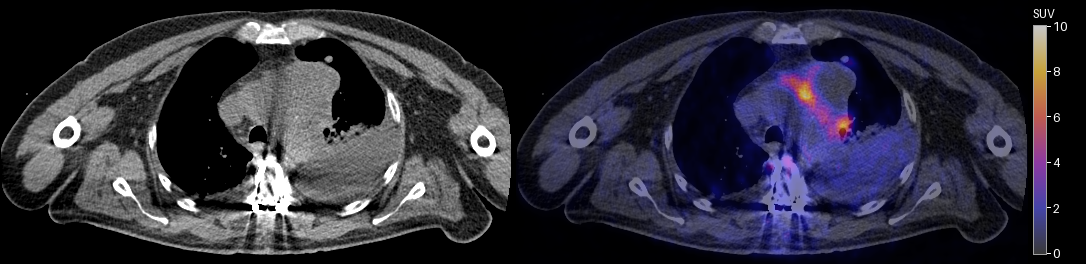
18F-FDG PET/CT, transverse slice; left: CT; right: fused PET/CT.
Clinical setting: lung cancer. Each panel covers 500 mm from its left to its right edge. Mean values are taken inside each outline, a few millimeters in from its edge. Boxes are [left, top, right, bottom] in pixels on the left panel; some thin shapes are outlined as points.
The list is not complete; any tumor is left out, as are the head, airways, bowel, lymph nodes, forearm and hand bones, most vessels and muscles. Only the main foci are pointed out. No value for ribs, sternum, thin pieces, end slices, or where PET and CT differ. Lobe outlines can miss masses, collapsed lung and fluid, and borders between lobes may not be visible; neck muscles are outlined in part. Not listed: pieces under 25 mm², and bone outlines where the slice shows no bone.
Thoracic level.
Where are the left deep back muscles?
At [283, 221, 305, 234].
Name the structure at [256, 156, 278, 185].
Vertebra.
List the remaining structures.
Right upper lobe: [157, 38, 254, 202]; SUVmean 0.4
Right scapula: outline 118,176 124,178 143,210 167,218 168,223 163,224 159,220 149,218 140,210 131,196 117,191 114,183
Sternum: [255, 24, 289, 44]
Right deep back muscles: [221, 212, 259, 234]; SUVmean 1.2
Right humerus: [53, 115, 80, 147]; SUVmean 0.6
Left scapula: outline 418,181 421,181 424,185 424,190 418,197 403,202 392,214 385,219 377,224 373,223 372,221 373,219 384,216 395,210 400,202 408,194
Left upper lobe: outline 318,40 339,41 359,58 382,94 384,114 388,118 384,121 384,129 372,126 365,119 351,135 343,128 342,112 332,104 344,84 342,61 335,54 317,56 314,60 297,54 300,47; SUVmean 0.4
Left humerus: [471, 125, 494, 155]; SUVmean 0.6
Right ribs: [149, 126, 156, 148] and [160, 175, 170, 191] and [178, 200, 197, 211]
Aorta: [276, 115, 311, 158] and [245, 84, 270, 111]; SUVmean 1.4
Left ribs: [388, 91, 399, 122] and [385, 163, 396, 183] and [340, 200, 368, 214]
An area of increased uptake lies in the chest, left of the midline, next to the aorta, covering [263, 65, 337, 142]; peak SUV 9.3 in this picture. There is a focus of increased uptake in the chest, near the midline, next to the spine (peak SUV 3.8 in this picture), at [250, 163, 258, 170]. Focal uptake in the chest, near the midline, next to the spine, at [276, 163, 279, 171]: peak SUV 3.0 in this picture. At the edge of a vertebra, degenerative change or muscle can take up FDG; infection, inflammation or a tumor can look the same.